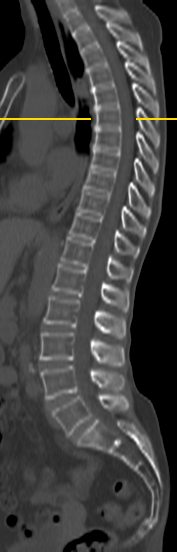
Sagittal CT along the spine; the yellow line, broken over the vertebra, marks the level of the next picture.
The line runs through the body of T6.
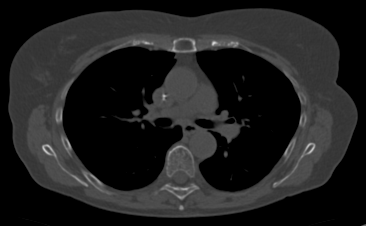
Transverse CT slice, bone window.
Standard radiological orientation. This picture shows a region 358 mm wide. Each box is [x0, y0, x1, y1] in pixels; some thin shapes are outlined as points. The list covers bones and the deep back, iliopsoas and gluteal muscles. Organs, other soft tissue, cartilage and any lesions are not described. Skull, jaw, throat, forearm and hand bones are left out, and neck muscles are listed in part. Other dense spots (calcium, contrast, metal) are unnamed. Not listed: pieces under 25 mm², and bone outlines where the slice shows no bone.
T6: [166, 146, 195, 177] and [151, 183, 198, 199]. Left rib 2: [236, 43, 251, 51]. Left rib 3 at [287, 75, 298, 88]. Left rib 4: [298, 92, 304, 103]. The left rib 5 is at [299, 113, 306, 126]. The left rib 6 is at [284, 140, 295, 162]. Right rib 2: [111, 41, 134, 51]. Right rib 3 at [61, 80, 72, 99]. Right rib 4: [56, 109, 61, 123]. Right rib 5: [62, 136, 70, 156]. Right rib 6: [82, 170, 111, 194]. The sternum is at [168, 38, 199, 52]. Left scapula: [274, 142, 315, 185]. Right scapula: [42, 144, 87, 185]. The left paraspinal muscles are at [187, 193, 215, 206]. Right paraspinal muscles: [147, 193, 175, 206].